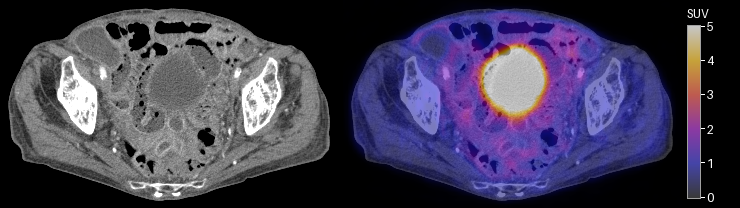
18F-FDG PET/CT, axial slice; CT on the left, PET fused with CT on the right.
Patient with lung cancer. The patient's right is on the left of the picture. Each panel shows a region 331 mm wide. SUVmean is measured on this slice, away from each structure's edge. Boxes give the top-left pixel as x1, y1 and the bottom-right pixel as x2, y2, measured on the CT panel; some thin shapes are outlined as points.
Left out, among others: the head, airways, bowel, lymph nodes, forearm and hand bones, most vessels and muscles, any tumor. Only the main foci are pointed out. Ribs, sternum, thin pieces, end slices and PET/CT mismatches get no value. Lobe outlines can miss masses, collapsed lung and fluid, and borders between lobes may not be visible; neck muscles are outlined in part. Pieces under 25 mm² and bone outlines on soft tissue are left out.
The slice passes through the pelvis.
Left external iliac or femoral artery at x1=233 y1=67 x2=240 y2=77. Right external iliac or femoral artery at x1=99 y1=66 x2=106 y2=77. Left external iliac or femoral vein: x1=230 y1=77 x2=237 y2=94. The right external iliac vein is at x1=101 y1=78 x2=109 y2=91. The left gluteus maximus is at outline 313,118 314,136 302,148 232,176 223,176 227,169 263,147 292,137, SUVmean 0.7. Right gluteus maximus outline 32,129 45,130 77,147 114,169 126,182 119,183 92,169 39,153 30,139: SUVmean 0.6. The left gluteus medius is at outline 303,70 308,70 314,81 314,117 295,133 266,140 266,135 282,126 300,106, SUVmean 0.8. Right gluteus medius, outline 26,67 32,67 32,91 38,105 74,140 49,129 32,128 27,123 18,99 19,77, SUVmean 0.7. Left gluteus minimus outline 290,66 297,67 299,72 294,105 279,122 266,129 283,102: SUVmean 0.9. The right gluteus minimus is at outline 44,60 51,63 52,93 71,123 64,122 42,99 38,72, SUVmean 0.6. Left iliopsoas outline 275,47 285,50 285,54 282,57 269,57 259,73 251,79 244,80 244,69 256,58: SUVmean 0.8. Right iliopsoas, outline 56,47 68,50 70,54 88,64 94,72 94,83 87,82 79,74 71,57 55,54, SUVmean 1.0. The left ilium and acetabulum are at x1=243 y1=58 x2=280 y2=134, SUVmean 0.8. Right hip bone, x1=58 y1=57 x2=97 y2=133, SUVmean 0.8. The sacrum is at outline 192,181 195,181 194,183 194,185 195,186 197,186 198,184 198,185 200,186 201,184 203,183 203,185 202,186 192,186 191,185 184,185 183,186 181,186 180,187 180,190 178,191 180,192 180,193 179,193 177,196 175,196 174,194 172,194 172,192 169,190 168,191 163,191 162,192 162,194 161,194 160,196 155,196 155,191 153,190 153,187 152,186 147,185 145,188 133,188 132,186 132,184 135,184 135,185 137,186 139,183 148,183 149,184 154,184 155,183 162,183 163,184 186,184 187,183 191,183.
Further areas of uptake in the abdomen or pelvis: x1=139 y1=47 x2=201 y2=114; peak above SUV 5, the top of the scale.